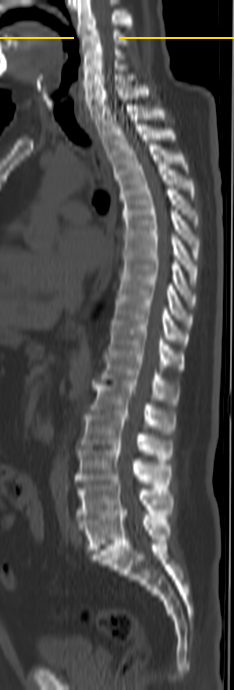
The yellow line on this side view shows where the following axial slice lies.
Level: C3.
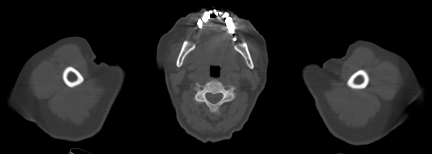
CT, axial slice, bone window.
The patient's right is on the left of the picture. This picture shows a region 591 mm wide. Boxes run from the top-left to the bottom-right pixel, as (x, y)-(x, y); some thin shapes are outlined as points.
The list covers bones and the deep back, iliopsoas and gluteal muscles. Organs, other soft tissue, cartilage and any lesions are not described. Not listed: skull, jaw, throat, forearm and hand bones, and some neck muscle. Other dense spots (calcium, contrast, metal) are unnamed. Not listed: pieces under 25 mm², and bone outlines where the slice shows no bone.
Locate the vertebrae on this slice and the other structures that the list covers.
| Structure | Location |
|---|---|
| C3 vertebra | (194, 81)-(235, 113) |
| left humerus | (347, 70)-(369, 89) |
| right humerus | (62, 66)-(82, 87) |